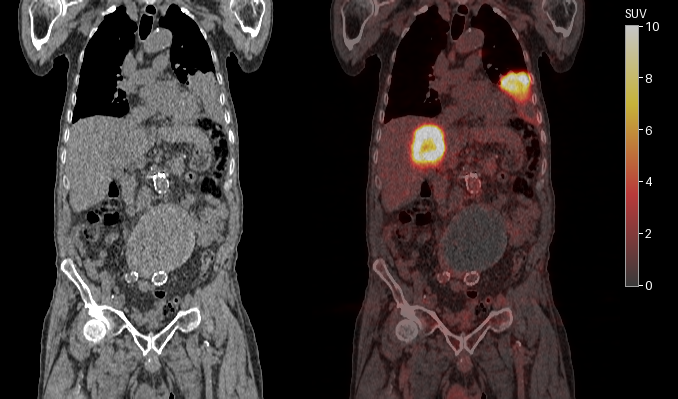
18F-FDG PET/CT, coronal reformat; CT on the left, PET fused with CT on the right.
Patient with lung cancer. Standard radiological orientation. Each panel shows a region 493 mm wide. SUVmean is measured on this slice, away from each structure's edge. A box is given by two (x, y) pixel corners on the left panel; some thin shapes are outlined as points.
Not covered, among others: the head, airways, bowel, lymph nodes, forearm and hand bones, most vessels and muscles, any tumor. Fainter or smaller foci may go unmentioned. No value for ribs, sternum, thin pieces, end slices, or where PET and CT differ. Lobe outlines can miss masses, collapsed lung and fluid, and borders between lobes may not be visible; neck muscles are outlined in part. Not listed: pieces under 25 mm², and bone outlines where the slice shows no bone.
The plane lies in the middle of the trunk.
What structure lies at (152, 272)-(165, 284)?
Left iliac artery, SUVmean 1.1.
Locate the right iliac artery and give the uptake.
At (126, 272)-(137, 282); SUVmean 1.3.
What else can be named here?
Right humerus: (29, 0)-(61, 50); SUVmean 0.3
Right gluteus minimus: (69, 290)-(71, 297)
Left acetabulum and pubic bone: outline (191, 307) (198, 309) (200, 319) (197, 325) (189, 331) (175, 329) (159, 353) (156, 353) (152, 349) (152, 335) (165, 328) (179, 311) (186, 311); SUVmean 0.9
Left external iliac or femoral vein: (181, 300)-(188, 308)
Right external iliac or femoral vein: (113, 298)-(120, 308)
Stomach: (188, 140)-(211, 171); SUVmean 0.8
Right atrium: (133, 105)-(149, 117); SUVmean 0.9
Right upper lobe: (79, 7)-(136, 85); SUVmean 0.2
Right femur: (83, 318)-(105, 342); SUVmean 0.5
Left iliopsoas: (192, 273)-(226, 344); SUVmean 0.5
Right iliopsoas: (82, 277)-(111, 304) and (71, 341)-(89, 361); SUVmean 0.6
Portal and splenic vein: (167, 161)-(169, 166)
Left ribs: (181, 7)-(192, 18) and (201, 30)-(205, 38) and (211, 51)-(214, 59) and (217, 73)-(220, 83) and (220, 94)-(223, 104) and (225, 112)-(228, 123) and (229, 131)-(233, 143) and (229, 159)-(233, 173)
Pancreas: (123, 174)-(136, 198) and (170, 157)-(184, 175); SUVmean 1.4
Myocardium: (170, 92)-(198, 123); SUVmean 0.9
Liver: outline (93, 116) (108, 116) (125, 122) (126, 126) (120, 123) (111, 123) (101, 129) (97, 144) (97, 156) (101, 164) (108, 167) (125, 165) (131, 158) (134, 146) (130, 129) (131, 131) (136, 131) (139, 127) (148, 133) (150, 129) (162, 129) (163, 127) (194, 127) (206, 139) (188, 141) (187, 143) (186, 141) (168, 143) (158, 138) (156, 134) (151, 140) (151, 145) (146, 153) (133, 162) (126, 164) (123, 168) (115, 168) (113, 170) (113, 177) (103, 198) (86, 209) (74, 211) (69, 201) (71, 185) (65, 168) (67, 144) (73, 124); SUVmean 1.1
Urinary bladder: (148, 318)-(159, 327)
Right ilium, acetabulum and pubic bone: outline (65, 259) (71, 260) (73, 269) (88, 288) (90, 297) (96, 305) (108, 305) (113, 309) (122, 311) (123, 316) (138, 332) (142, 335) (148, 335) (150, 347) (145, 355) (143, 355) (142, 350) (135, 342) (132, 333) (127, 329) (117, 334) (112, 334) (94, 316) (89, 314) (90, 309) (85, 306) (79, 288) (60, 267) (62, 260); SUVmean 0.9
Right middle lobe: (72, 82)-(127, 121); SUVmean 0.3
Right scapula: outline (60, 0) (81, 1) (77, 1) (73, 5) (67, 6) (63, 16) (61, 16) (62, 2)
Left external iliac artery: (185, 294)-(191, 301)
Pulmonary artery: (130, 56)-(166, 83); SUVmean 0.9
Right external iliac artery: (112, 294)-(115, 299)
Right ribs: (102, 7)-(114, 14) and (89, 28)-(95, 36) and (81, 51)-(83, 61) and (76, 75)-(78, 83) and (72, 94)-(75, 104) and (68, 111)-(71, 121) and (65, 129)-(68, 141) and (62, 152)-(64, 162) and (63, 176)-(67, 186)
Aorta: (144, 30)-(172, 51) and (154, 174)-(167, 190); SUVmean 1.1
Inferior vena cava: (137, 187)-(150, 207) and (124, 112)-(144, 130); SUVmean 0.8
Right lower lobe: (117, 114)-(123, 117)
Left ventricle: (171, 96)-(189, 117); SUVmean 0.8
Left atrium: (140, 82)-(179, 113); SUVmean 0.9
Left upper lobe: (159, 6)-(212, 81); SUVmean 0.3
Left humerus: (229, 0)-(264, 36); SUVmean 0.2
An area of increased uptake lies in the chest, left of the midline, next to the left upper lobe and the myocardium, covering (186, 69)-(219, 104); peak above SUV 10, the top of the scale.
Further areas of uptake in the abdomen or pelvis: (98, 124)-(133, 166); peak above SUV 10, the top of the scale.